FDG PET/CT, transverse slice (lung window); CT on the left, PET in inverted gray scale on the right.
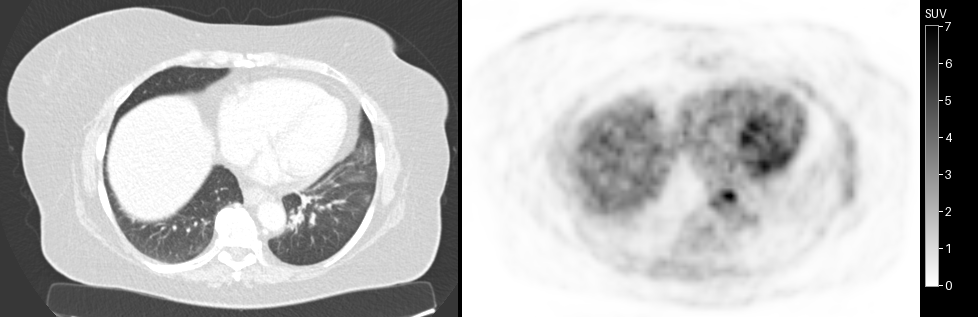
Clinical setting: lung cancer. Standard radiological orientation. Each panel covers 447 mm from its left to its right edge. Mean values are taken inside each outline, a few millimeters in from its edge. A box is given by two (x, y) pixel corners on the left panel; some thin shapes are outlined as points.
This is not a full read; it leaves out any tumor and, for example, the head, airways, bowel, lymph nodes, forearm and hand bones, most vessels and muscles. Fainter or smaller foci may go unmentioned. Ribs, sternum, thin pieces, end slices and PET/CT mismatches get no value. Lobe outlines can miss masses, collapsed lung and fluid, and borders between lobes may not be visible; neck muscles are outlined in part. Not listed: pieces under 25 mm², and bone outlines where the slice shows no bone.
Lower chest and upper abdomen.
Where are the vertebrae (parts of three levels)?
At (217, 210)-(256, 247) and (219, 252)-(228, 257) and (246, 255)-(255, 258) and (219, 256)-(255, 269) and (232, 272)-(239, 280).
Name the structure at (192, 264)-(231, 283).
Right deep back muscles, SUVmean about 1.5.
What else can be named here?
Left ventricle: (276, 104)-(339, 166); SUVmean about 3.9
Inferior vena cava: (220, 147)-(253, 163)
Left deep back muscles: (243, 265)-(285, 283); SUVmean about 1.3
Sternum: (234, 56)-(255, 66)
Myocardium: outline (325, 95) (339, 99) (347, 110) (344, 140) (330, 163) (315, 174) (292, 174) (289, 167) (315, 159) (328, 146) (339, 126) (340, 110) (332, 103) (312, 107) (275, 147) (271, 143) (271, 131) (297, 105); SUVmean about 4.2
Left lower lobe: (268, 173)-(375, 264); SUVmean about 0.8
Right ventricle: (242, 79)-(325, 130); SUVmean about 2.6
Right middle lobe: outline (171, 67) (230, 68) (230, 72) (199, 94) (160, 95) (137, 104) (122, 117) (114, 118) (135, 88) (149, 76); SUVmean about 0.3
Right atrium: (219, 96)-(264, 160); SUVmean about 2.6
Right ribs: (114, 85)-(130, 106) and (97, 135)-(105, 160) and (99, 184)-(113, 223) and outline (216, 241) (218, 250) (215, 255) (192, 268) (160, 272) (146, 264) (179, 265) (190, 262) (209, 252)
Right lower lobe: outline (114, 119) (119, 120) (105, 155) (108, 183) (116, 200) (132, 219) (154, 221) (171, 215) (196, 192) (212, 165) (221, 164) (235, 176) (242, 203) (226, 204) (216, 213) (210, 241) (190, 260) (166, 263) (143, 254) (126, 238) (115, 220) (103, 181) (106, 141); SUVmean about 0.8
Aorta: (257, 201)-(284, 231); SUVmean about 2.4
Liver: (109, 98)-(211, 217); SUVmean about 3.2
Left upper lobe: (325, 108)-(376, 183); SUVmean about 0.8
Left ribs: (322, 64)-(345, 81) and (362, 99)-(376, 123) and (376, 145)-(384, 174) and outline (371, 208) (370, 220) (358, 240) (341, 257) (325, 266) (333, 261) (354, 237) and (254, 242)-(265, 262)
Left atrium: (252, 153)-(285, 180)
Focal uptake in the lower chest or upper abdomen, left of the midline, next to the aorta, at (260, 192)-(272, 201): peak over SUV 7, where the scale ends.